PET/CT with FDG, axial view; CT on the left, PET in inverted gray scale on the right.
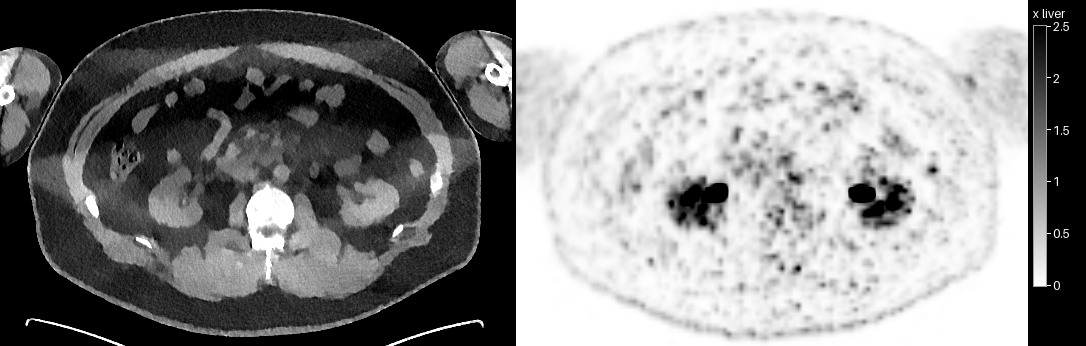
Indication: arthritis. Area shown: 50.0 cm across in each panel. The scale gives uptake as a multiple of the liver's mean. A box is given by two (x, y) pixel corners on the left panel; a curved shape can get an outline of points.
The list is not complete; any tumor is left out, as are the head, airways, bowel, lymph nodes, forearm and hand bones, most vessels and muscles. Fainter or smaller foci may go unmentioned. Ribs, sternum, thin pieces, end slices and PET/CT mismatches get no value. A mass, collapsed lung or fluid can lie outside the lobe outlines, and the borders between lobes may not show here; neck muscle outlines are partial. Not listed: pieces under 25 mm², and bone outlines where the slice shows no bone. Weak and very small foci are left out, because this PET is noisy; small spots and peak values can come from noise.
Abdomen.
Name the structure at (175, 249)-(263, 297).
Right deep back muscles, mean uptake 0.3 times the liver's.
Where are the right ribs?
At (86, 196)-(97, 217) and (137, 238)-(151, 248).
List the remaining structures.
Right kidney: (149, 169)-(201, 226); mean uptake 2.1 times the liver's
Vertebra: (245, 186)-(294, 226) and outline (253, 237) (261, 237) (267, 241) (277, 237) (283, 243) (281, 248) (275, 246) (269, 253) (269, 274) (271, 275) (269, 279) (265, 279) (267, 253) (263, 246) (253, 248); mean uptake 0.9 times the liver's
Left psoas: (295, 195)-(313, 229); mean uptake 0.7 times the liver's
Aorta: (273, 164)-(289, 182); mean uptake 1.0 times the liver's
Right psoas: (231, 198)-(243, 226); mean uptake 0.2 times the liver's
Left ribs: (431, 173)-(440, 192) and (392, 225)-(402, 237)
Left kidney: (341, 180)-(398, 225); mean uptake 2.2 times the liver's
Left deep back muscles: (274, 244)-(370, 294); mean uptake 0.3 times the liver's
Inferior vena cava: (233, 167)-(257, 180); mean uptake 1.0 times the liver's
Increased uptake in or close to the left kidney lies at (332, 183)-(390, 217), (362, 222)-(374, 224) and (364, 178)-(371, 184); highest among them: peak above 2.5 times the liver's mean, the top of the scale. Increased uptake in or close to the right kidney lies at (153, 200)-(157, 207) and (161, 183)-(211, 225); brightest of these: peak above 2.5 times the liver's mean, the top of the scale.